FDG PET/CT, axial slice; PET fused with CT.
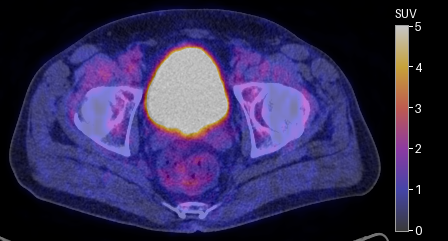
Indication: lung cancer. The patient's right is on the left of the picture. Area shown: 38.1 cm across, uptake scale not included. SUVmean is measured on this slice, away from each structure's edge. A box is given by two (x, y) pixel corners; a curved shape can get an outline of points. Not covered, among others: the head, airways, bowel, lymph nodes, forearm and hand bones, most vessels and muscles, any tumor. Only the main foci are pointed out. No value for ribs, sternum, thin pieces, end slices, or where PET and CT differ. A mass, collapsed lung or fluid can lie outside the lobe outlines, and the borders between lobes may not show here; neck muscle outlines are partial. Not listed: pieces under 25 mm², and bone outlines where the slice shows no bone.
The slice passes through the pelvis.
| Structure | Location | Uptake |
|---|---|---|
| urinary bladder | (149, 43)-(228, 124) | peak above SUV 5, the top of the scale |
| left external iliac or femoral artery | (248, 53)-(261, 64) | - |
| right external iliac or femoral artery | (119, 56)-(130, 66) | - |
| left external iliac or femoral vein | (236, 59)-(247, 75) | - |
| right external iliac or femoral vein | (129, 64)-(141, 80) | - |
| left gluteus maximus | outline (346, 148) (353, 148) (358, 157) (359, 173) (355, 180) (283, 193) (241, 215) (226, 215) (220, 210) (237, 191) (263, 176) (335, 156) | SUVmean 0.7 |
| right gluteus maximus | outline (35, 148) (133, 185) (164, 208) (164, 217) (152, 220) (81, 193) (43, 183) (31, 169) (31, 154) | SUVmean 0.7 |
| left gluteus medius | (313, 101)-(347, 155) | SUVmean 0.8 |
| right gluteus medius | (29, 88)-(64, 153) | SUVmean 0.7 |
| left gluteus minimus | outline (322, 96) (327, 97) (328, 101) (324, 123) (312, 140) (307, 144) (300, 144) (316, 118) | SUVmean 0.9 |
| right gluteus minimus | outline (60, 105) (64, 107) (74, 127) (96, 147) (77, 143) (60, 127) (55, 116) | SUVmean 0.8 |
| left iliopsoas | (249, 54)-(296, 81) | SUVmean 1.3 |
| right iliopsoas | (83, 54)-(125, 83) | SUVmean 1.6 |
| left ilium and acetabulum | (232, 82)-(302, 156) | SUVmean 1.4 |
| right ilium and acetabulum | (79, 85)-(142, 155) | SUVmean 1.2 |
| sacrum | (163, 202)-(216, 218) | SUVmean 1.1 |
| left femur | (261, 85)-(309, 133) | SUVmean 0.9 |
| right femur | (78, 97)-(112, 125) | SUVmean 0.7 |